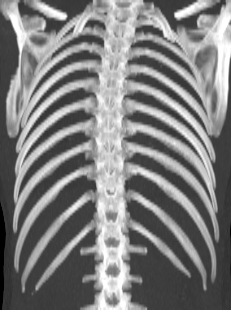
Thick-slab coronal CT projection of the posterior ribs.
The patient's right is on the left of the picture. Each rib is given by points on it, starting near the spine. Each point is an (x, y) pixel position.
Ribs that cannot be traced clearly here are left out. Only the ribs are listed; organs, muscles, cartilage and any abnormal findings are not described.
Right 1st rib: (94, 8)
Right 2nd rib: (94, 18) (71, 23)
Right 3rd rib: (91, 30) (69, 37)
Left 3rd rib: (148, 35)
Right 4th rib: (89, 46) (67, 52) (43, 73)
Left 4th rib: (146, 51) (166, 60) (185, 74)
Right 5th rib: (86, 64) (64, 72) (40, 91)
Left 5th rib: (144, 69) (163, 79) (182, 93)
Right 6th rib: (83, 84) (61, 91) (39, 110)
Left 6th rib: (141, 87) (161, 97) (181, 110)
Right 7th rib: (81, 104) (60, 113) (39, 131)
Left 7th rib: (139, 106) (160, 115) (180, 127)
Right 8th rib: (80, 126) (59, 135) (39, 151)
Left 8th rib: (139, 127) (159, 135) (180, 148)
Right 9th rib: (80, 148) (59, 158) (39, 175)
Left 9th rib: (139, 149) (160, 157) (181, 170)
Right 10th rib: (81, 171) (60, 185) (40, 204)
Left 10th rib: (139, 169) (160, 181) (181, 198)
Right 11th rib: (81, 200) (61, 218) (41, 244)
Left 11th rib: (140, 198) (161, 214) (183, 238)
Right 12th rib: (82, 233) (62, 254) (41, 280)
Left 12th rib: (141, 228) (162, 246) (183, 267)